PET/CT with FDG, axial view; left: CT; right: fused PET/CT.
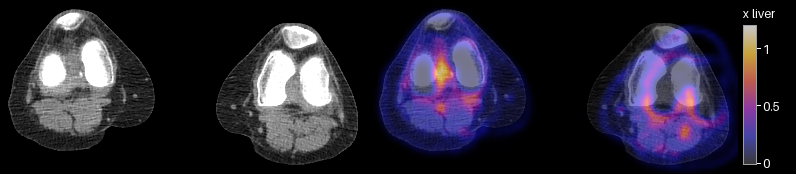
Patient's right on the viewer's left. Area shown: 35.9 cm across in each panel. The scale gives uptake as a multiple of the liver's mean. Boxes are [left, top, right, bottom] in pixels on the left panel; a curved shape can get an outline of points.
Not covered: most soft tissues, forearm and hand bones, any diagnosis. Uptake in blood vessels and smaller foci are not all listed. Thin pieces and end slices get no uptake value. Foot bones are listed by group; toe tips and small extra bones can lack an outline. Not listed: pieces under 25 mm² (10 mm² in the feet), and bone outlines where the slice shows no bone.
Level of the knees.
Outlined structures:
- Left femur: [257, 50, 331, 107]; about 0.3 x liver
- Right femur: [79, 39, 113, 88] and [40, 51, 66, 89]; about 0.1 x liver
- Left kneecap: [282, 26, 316, 47]; about 0.2 x liver
- Right kneecap: [57, 13, 82, 29]; about 0.1 x liver
There is a focus of increased uptake in the right knee region, next to the right femur (up to 1.1 x liver), at [64, 61, 77, 82]. Blood vessels and other physiologic uptake can look like this, as can disease.